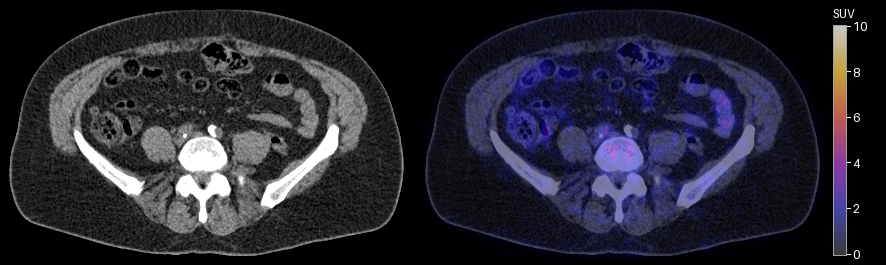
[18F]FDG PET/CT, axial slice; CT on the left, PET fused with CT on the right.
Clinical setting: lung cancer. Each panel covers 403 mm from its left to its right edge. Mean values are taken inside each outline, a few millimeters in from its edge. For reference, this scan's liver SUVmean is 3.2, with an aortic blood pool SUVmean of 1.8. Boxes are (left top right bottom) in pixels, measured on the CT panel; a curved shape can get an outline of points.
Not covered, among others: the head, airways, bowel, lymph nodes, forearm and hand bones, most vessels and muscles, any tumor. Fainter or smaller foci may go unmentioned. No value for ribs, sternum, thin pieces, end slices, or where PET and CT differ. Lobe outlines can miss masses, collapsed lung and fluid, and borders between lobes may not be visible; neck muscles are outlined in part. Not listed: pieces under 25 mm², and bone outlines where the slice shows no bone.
Level of the iliac crests.
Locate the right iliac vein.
At (174 136 184 144).
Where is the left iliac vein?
At (191 131 203 136).
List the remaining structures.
Right ilium: outline 73,128 117,171 141,182 138,195 120,189 97,169 79,149; SUVmean 1.1
Left common iliac artery: (208 125 223 136)
Vertebrae (parts of two levels): (179 137 226 170) and (176 176 190 192) and outline 213,179 218,182 223,193 214,192 204,199 206,219 201,221 201,200 193,193 184,195 182,191 187,182 192,180 204,193; SUVmean 2.3
Left deep back muscles: (210 194 258 233); SUVmean 0.9
Left ilium: outline 331,123 338,128 335,150 294,182 281,201 272,207 262,206 267,186 283,179 317,150; SUVmean 1.3
Left gluteus medius: (293 162 329 195)
Left psoas: (233 131 267 164); SUVmean 1.2
Right deep back muscles: (139 185 196 230); SUVmean 0.8
Right iliac artery: (177 123 192 136)
Right psoas: (142 128 173 161); SUVmean 0.9